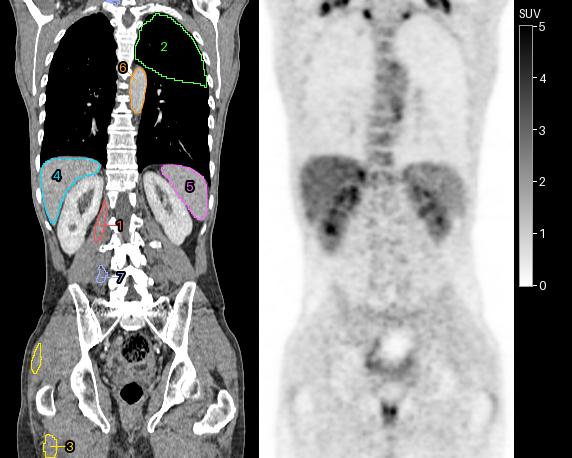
[18F]FDG PET/CT, coronal slice; CT on the left, PET in inverted gray scale on the right.
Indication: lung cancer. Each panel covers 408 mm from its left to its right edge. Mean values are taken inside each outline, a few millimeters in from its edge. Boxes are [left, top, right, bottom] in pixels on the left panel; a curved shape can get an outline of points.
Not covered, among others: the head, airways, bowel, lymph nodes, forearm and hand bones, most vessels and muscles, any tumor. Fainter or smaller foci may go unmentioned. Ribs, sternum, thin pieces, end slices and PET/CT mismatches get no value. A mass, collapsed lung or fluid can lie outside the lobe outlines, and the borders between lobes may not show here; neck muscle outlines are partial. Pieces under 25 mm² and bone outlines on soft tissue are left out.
The plane lies in the back part of the trunk.
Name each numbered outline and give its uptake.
1: right psoas, SUVmean about 1.1
2: left upper lobe, SUVmean about 0.6
3: right gluteus maximus, SUVmean about 0.7
4: liver, SUVmean about 2.9
5: spleen, SUVmean about 2.1
6: aorta, SUVmean about 2.4
7: right deep back muscles
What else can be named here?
Left kidney: [143, 171, 191, 243]; SUVmean about 2.8
Right kidney: [57, 175, 102, 252]; SUVmean about 2.9
Left lower lobe: [137, 66, 209, 183]; SUVmean about 0.7
Right lower lobe: [41, 69, 115, 166]; SUVmean about 0.7
Right upper lobe: [48, 13, 115, 82]; SUVmean about 0.6
Left deep back muscles: [148, 252, 165, 281] and [136, 0, 147, 3]
Left gluteus maximus: [207, 447, 214, 457]
Left gluteus medius: [192, 291, 233, 388]; SUVmean about 0.9
Right gluteus medius: [37, 291, 75, 382]; SUVmean about 0.8
Left gluteus minimus: [193, 355, 212, 384]; SUVmean about 1.2
Left ilium, acetabulum and ischium: outline 184,282 194,283 186,332 186,356 194,370 194,376 193,380 185,387 186,395 183,401 169,406 154,424 154,429 150,433 147,429 148,420 162,406 169,370 176,358 176,351 165,340 169,321 174,312 174,300; SUVmean about 1.0
Right ilium, acetabulum and ischium: outline 71,283 77,283 81,292 87,298 91,318 95,325 97,342 87,349 86,354 93,372 97,403 108,424 107,433 103,433 96,423 84,416 78,406 78,396 73,391 71,384 73,370 83,356 79,341 78,313 76,312 75,300 69,288; SUVmean about 1.0
Sacrum: [91, 297, 171, 341]; SUVmean about 1.4
Left femur: [193, 390, 234, 434] and [182, 379, 200, 397]; SUVmean about 0.5
Right femur: [36, 385, 54, 416]; SUVmean about 0.4
Left scapula: outline 192,0 219,0 219,14 216,23 216,44 219,58 219,93 217,97 215,95 218,87 215,28 211,21 194,7; SUVmean about 1.0
Right scapula: outline 24,0 31,0 32,3 34,4 34,7 35,8 37,8 39,12 40,13 42,13 43,15 52,15 52,18 51,20 49,20 48,22 46,22 42,24 39,30 38,37 36,41 36,52 34,56 34,87 35,88 35,91 34,93 33,93 32,91 32,79 33,78 33,69 34,68 34,51 35,50 35,41 37,37 38,26 37,25 37,23 36,21 34,20; SUVmean about 1.0
Vertebrae (parts of 17 levels): [123, 0, 134, 5] and [103, 4, 124, 16] and [129, 4, 152, 16] and [115, 17, 138, 38] and [117, 39, 134, 55] and [118, 56, 133, 70] and [119, 71, 130, 85] and [120, 86, 126, 89] and [120, 94, 126, 97] and [113, 99, 130, 112] and [108, 114, 134, 129] and [108, 131, 135, 147] and [106, 150, 136, 168] and [106, 171, 137, 189] and [108, 191, 116, 205] and [129, 193, 135, 205] and [129, 214, 143, 243] and [108, 216, 119, 232] and [98, 233, 142, 267] and [118, 238, 119, 243] and [152, 240, 160, 247] and [141, 255, 145, 264] and [111, 257, 115, 269] and [111, 265, 147, 286] and [149, 280, 152, 284] and [108, 282, 113, 288] and [134, 283, 147, 297] and [114, 287, 127, 297]; SUVmean about 2.0
Right ribs: [110, 19, 115, 25] and [55, 30, 64, 42] and [45, 53, 52, 65] and [41, 75, 46, 85] and [39, 94, 44, 106] and [40, 111, 44, 123] and [38, 130, 42, 144] and [36, 156, 39, 170] and [37, 188, 40, 202] and [45, 221, 50, 228]
Left ribs: outline 157,4 161,8 173,9 177,13 179,18 177,18 173,14 169,14 168,12 163,12 162,10 153,10 153,8 and [136, 21, 141, 27] and [192, 32, 201, 44] and [202, 53, 208, 63] and [207, 75, 211, 87] and [209, 96, 213, 108] and [207, 114, 212, 127] and [207, 135, 211, 149] and [209, 160, 213, 175] and [209, 195, 212, 207] and [201, 223, 204, 232]
On PET there is increased uptake at [67, 223, 75, 234], [91, 188, 96, 200] and [99, 171, 104, 179], in or next to the right kidney (highest among them: peak over SUV 5, where the scale ends).
Focal uptake in the lower neck, right of the midline, at [63, 2, 70, 12]: peak over SUV 5, where the scale ends. Focal uptake in the lower neck, left of the midline, next to the left scapula, at [182, 0, 189, 10]: peak over SUV 5, where the scale ends. There is a focus of increased uptake in the lower neck or upper chest, right of the midline, next to the spine and the right upper lobe (peak over SUV 5, where the scale ends), at [105, 9, 110, 18]. A focus of increased uptake lies in the lower neck, right of the midline, at [76, 0, 88, 5]; peak over SUV 5, where the scale ends. There is a focus of increased uptake in the lower neck, left of the midline, next to a left rib (peak SUV 4.5 in this picture), at [168, 0, 176, 5].